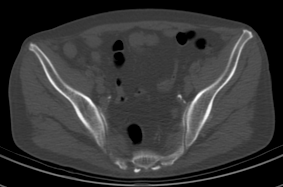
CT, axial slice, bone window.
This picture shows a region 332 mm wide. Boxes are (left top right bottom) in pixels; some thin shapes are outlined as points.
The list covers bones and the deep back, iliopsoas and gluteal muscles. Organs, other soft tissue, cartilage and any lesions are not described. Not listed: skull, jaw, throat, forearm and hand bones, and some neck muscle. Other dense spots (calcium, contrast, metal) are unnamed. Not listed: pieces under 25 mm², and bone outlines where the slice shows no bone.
Pelvis.
Left ilium at outline 244,30 250,31 252,37 243,46 232,76 213,98 209,116 195,140 186,147 186,115 189,105 226,68. The right ilium is at outline 30,43 43,52 66,83 87,96 94,104 104,129 104,142 101,146 80,120 72,104 49,81 38,58 29,49. Sacrum at outline 182,136 183,151 171,164 161,165 157,169 141,167 137,172 134,171 130,160 135,153 148,151 162,157 168,156 179,148 and (111 156 128 169) and (181 110 186 130) and (100 113 107 129). Left gluteus maximus: outline 244,108 249,108 252,112 246,137 202,160 187,165 181,163 183,158. The right gluteus maximus is at outline 36,117 54,123 72,138 99,151 108,158 113,167 105,169 42,146 35,140 32,132 31,121. Left gluteus medius: outline 253,51 258,53 259,69 250,96 222,120 213,123 222,99 242,77. The right gluteus medius is at outline 24,63 31,67 43,91 79,123 79,129 70,128 50,115 30,110 25,100 21,77. Left gluteus minimus: outline 247,42 252,48 239,77 226,92 220,95 220,90 232,77 242,49. Right gluteus minimus: outline 30,56 36,59 49,82 69,103 70,109 56,99 40,82 29,61. Left iliopsoas at (189 38 236 89). Right iliopsoas: (49 53 93 93).